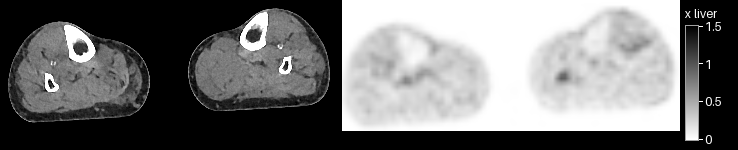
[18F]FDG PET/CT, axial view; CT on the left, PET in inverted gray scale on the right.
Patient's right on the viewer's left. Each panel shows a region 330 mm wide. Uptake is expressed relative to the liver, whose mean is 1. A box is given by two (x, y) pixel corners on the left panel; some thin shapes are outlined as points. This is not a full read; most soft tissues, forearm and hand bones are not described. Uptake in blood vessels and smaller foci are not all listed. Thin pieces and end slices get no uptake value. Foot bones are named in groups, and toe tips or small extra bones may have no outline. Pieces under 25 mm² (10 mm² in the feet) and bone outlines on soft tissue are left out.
The slice passes through the lower legs.
The left fibula is at (280, 56)-(291, 74). The right fibula is at (45, 72)-(58, 91). Left tibia (240, 12)-(268, 51): about 0.1 x liver. Right tibia (63, 24)-(94, 61): about 0.2 x liver.